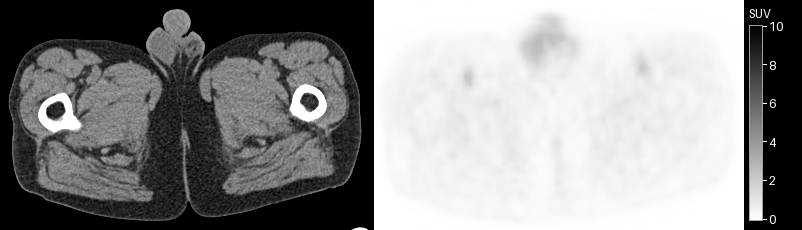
PET/CT with FDG, axial view; CT on the left, PET in inverted gray scale on the right.
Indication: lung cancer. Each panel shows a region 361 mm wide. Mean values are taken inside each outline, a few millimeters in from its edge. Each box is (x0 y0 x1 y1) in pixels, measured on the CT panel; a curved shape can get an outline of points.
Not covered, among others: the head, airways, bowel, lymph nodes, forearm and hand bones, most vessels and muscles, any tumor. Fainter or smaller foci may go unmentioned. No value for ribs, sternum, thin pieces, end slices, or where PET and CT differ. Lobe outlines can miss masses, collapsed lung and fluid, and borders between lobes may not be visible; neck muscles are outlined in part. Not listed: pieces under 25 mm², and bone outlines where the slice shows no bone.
Level of the upper thighs, below the pelvic bones.
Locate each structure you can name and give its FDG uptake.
Anatomy and uptake:
Left gluteus maximus: (229 134 328 191); mean SUV 0.5
Right gluteus maximus: (40 146 144 198); mean SUV 0.5
Left femur: (291 84 326 120); mean SUV 0.5
Right femur: (38 93 79 131); mean SUV 0.5